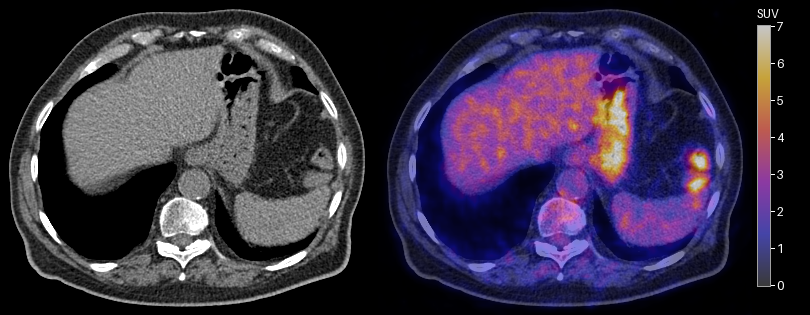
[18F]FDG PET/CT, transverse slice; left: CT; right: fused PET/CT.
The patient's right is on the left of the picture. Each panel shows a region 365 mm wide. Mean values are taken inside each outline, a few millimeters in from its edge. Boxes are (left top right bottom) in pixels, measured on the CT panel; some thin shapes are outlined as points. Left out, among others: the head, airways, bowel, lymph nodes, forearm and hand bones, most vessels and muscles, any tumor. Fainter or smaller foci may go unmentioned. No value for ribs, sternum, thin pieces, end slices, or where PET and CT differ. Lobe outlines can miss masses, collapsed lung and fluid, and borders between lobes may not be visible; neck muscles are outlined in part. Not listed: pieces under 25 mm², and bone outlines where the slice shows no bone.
Level of the lung bases and upper abdomen.
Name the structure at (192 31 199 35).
Sternum.
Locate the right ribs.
At (83 62 94 73) and (37 104 51 130) and (31 156 36 181) and (40 213 61 243) and (91 264 116 270).
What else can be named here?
Right paraspinal muscles: (122 259 176 283); mean SUV 1.5
Upper lobe of the left lung: (293 68 313 90)
Lower lobe of the right lung: (39 94 171 258); mean SUV 0.7, well below the liver
Liver: (65 45 225 184); mean SUV 3.2
IVC: (140 150 165 164); mean SUV 2.1, below the liver
Left ribs: (322 93 336 118) and (339 145 345 169) and (329 193 341 216) and (266 253 304 269)
Aorta: (179 168 210 198); mean SUV 2.3, below the liver
Spleen: (234 185 328 244); mean SUV 2.4, below the liver
Stomach with its contents: (203 51 261 184); mean SUV 4.4; within 1 cm of its outline or inside it: peak above the display maximum of SUV 7
Middle lobe of the right lung: outline 108,64 115,67 113,72 74,96 68,93 80,80
Left paraspinal muscles: (189 258 247 284); mean SUV 1.6
Lower lobe of the left lung: outline 219,199 230,229 252,247 284,247 304,241 309,236 313,236 312,240 301,249 278,257 265,260 242,257 226,243 217,227; mean SUV 0.9, well below the liver
Vertebrae (parts of three levels): (160 197 207 236) and (186 241 208 247) and (159 242 171 247) and (159 244 208 266) and (180 273 184 280); mean SUV 2.6
A focus of increased uptake lies in the lower chest or upper abdomen, left of the midline, at (313 153 328 171); peak above the display maximum of SUV 7.
There is also increased uptake at (310 176 329 192) (peak above the display maximum of SUV 7).